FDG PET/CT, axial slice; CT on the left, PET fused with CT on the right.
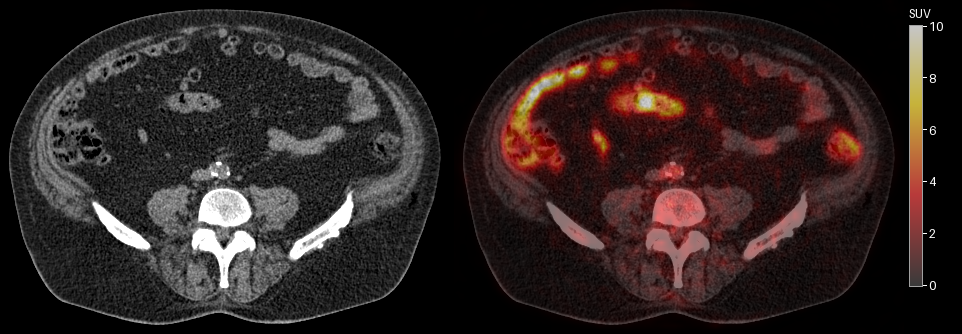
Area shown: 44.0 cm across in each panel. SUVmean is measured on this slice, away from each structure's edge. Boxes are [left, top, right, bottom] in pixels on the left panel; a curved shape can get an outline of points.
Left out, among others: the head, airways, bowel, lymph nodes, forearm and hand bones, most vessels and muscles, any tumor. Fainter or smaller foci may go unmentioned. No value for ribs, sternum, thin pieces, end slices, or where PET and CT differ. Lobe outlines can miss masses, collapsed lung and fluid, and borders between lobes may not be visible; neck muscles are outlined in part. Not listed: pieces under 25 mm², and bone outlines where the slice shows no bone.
Lower abdomen, at the iliac crests.
Outlined structures:
- Left common iliac artery: [220, 165, 230, 178]
- Right common iliac artery: [208, 162, 222, 175]
- Inferior vena cava: [200, 172, 208, 178]
- Left deep back muscles: [232, 250, 287, 298]; SUVmean 0.9
- Right deep back muscles: [152, 247, 216, 297]; SUVmean 0.8
- Left psoas: [252, 187, 294, 226]; SUVmean 1.1
- Right psoas: [149, 187, 188, 229]; SUVmean 1.0
- Left ilium: outline 351,192 353,208 348,223 340,226 336,235 321,241 320,246 312,246 294,260 289,258 292,245 327,222; SUVmean 1.5
- Right ilium: outline 92,201 102,205 127,229 142,236 150,248 140,249 115,237 98,217; SUVmean 1.3
- Vertebrae (parts of two levels): [198, 189, 251, 226] and [192, 230, 213, 248] and [235, 232, 254, 249] and outline 208,238 214,238 223,250 235,238 247,245 242,251 235,252 228,262 227,286 220,285 217,256 200,248 201,242; SUVmean 2.6
There is also increased uptake at [49, 65, 133, 167], [161, 86, 229, 116], [382, 132, 405, 156], [146, 59, 163, 71], [139, 134, 153, 153] and [91, 149, 104, 165] (highest among them: peak above SUV 10, the top of the scale), outside the named organs.